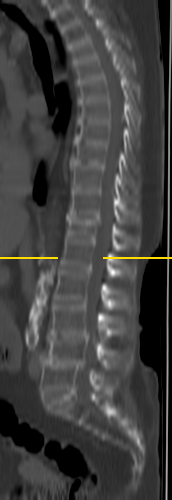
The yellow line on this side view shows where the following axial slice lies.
The line crosses the L1 vertebral body.
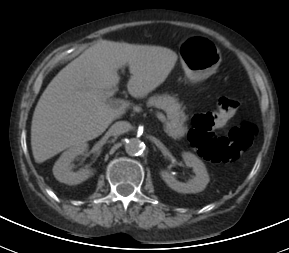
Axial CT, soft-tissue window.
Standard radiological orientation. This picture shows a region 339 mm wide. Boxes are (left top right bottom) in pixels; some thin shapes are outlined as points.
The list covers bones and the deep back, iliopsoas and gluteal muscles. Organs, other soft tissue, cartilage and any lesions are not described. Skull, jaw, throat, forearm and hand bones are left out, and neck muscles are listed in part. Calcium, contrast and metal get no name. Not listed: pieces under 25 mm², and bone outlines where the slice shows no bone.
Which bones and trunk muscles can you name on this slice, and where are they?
On this slice:
L1: (95 158 156 208)
Left rib 10: (250 158 260 176)
Left rib 11: (199 204 214 212)
Right rib 10: (21 131 26 152)
Right rib 11: (46 189 57 200)
Right rib 12: (72 201 82 204)
Left paraspinal muscles: (129 205 179 227)
Right paraspinal muscles: (67 205 121 225)
Left psoas muscle: (147 181 150 189)
Right psoas muscle: (98 178 103 188)